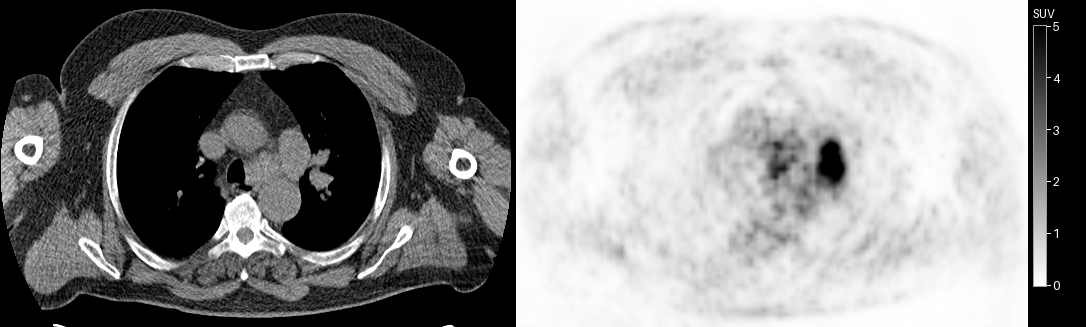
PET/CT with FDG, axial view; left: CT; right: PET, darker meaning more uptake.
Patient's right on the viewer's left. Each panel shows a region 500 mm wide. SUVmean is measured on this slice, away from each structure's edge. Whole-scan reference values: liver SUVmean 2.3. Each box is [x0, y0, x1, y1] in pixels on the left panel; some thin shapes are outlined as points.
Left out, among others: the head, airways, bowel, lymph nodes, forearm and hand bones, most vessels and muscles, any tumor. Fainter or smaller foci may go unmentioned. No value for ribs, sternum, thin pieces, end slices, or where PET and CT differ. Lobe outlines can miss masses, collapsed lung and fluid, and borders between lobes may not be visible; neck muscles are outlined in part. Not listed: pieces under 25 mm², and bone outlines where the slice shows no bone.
Chest.
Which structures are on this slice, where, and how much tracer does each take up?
| Structure | Location | Uptake |
|---|---|---|
| left lower lobe | [283, 215, 351, 249] | SUVmean 0.6, well below the liver |
| left upper lobe | [263, 63, 379, 233] | SUVmean 0.5, well below the liver |
| right upper lobe | [117, 68, 239, 256] | SUVmean 0.5, well below the liver |
| aorta | [258, 177, 300, 222] and [226, 114, 267, 150] | SUVmean 1.9 away from the focus, below the liver |
| pulmonary artery | [280, 149, 290, 165] | - |
| left deep back muscles | [249, 252, 293, 281] | SUVmean 0.5 |
| right deep back muscles | [200, 254, 239, 282] | SUVmean 0.8 |
| left humerus | [449, 149, 476, 178] | SUVmean 0.8 |
| right humerus | [15, 135, 42, 164] | SUVmean 0.7 |
| left scapula | outline 406,225 411,229 410,237 400,246 391,249 372,271 360,277 360,273 372,267 380,259 392,245 401,228 | - |
| right scapula | outline 82,237 97,244 104,259 118,271 117,277 100,267 82,249 79,243 | SUVmean 0.9 |
| sternum | [233, 54, 269, 70] | - |
| vertebrae (parts of two levels) | [209, 197, 282, 258] and [241, 269, 247, 279] | SUVmean 1.5 |
| right ribs | outline 134,92 126,106 117,140 118,214 107,184 107,154 118,115 and [214, 221, 226, 239] and outline 129,242 136,243 164,262 176,265 170,268 160,268 147,264 135,253 | - |
| left ribs | [374, 154, 388, 217] and [262, 221, 287, 248] and outline 355,240 359,241 353,251 330,264 318,264 303,258 308,252 337,251 | - |
A focus of increased uptake lies in the chest, left of the midline, next to the left upper lobe, at [300, 139, 329, 187]; peak above SUV 5, the top of the scale. A focus of increased uptake lies in the chest, left of the midline, at [254, 153, 271, 179]; peak SUV 4.6 in this picture. A focus of increased uptake lies at the edge of the aorta, at [259, 143, 264, 147]; peak SUV 4.4 in this picture.